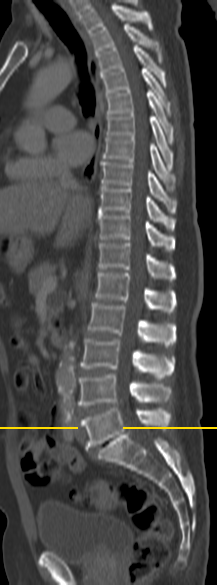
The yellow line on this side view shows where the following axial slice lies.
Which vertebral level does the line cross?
The line crosses the L5 vertebral body.
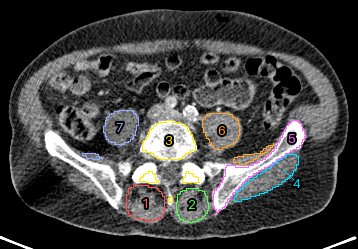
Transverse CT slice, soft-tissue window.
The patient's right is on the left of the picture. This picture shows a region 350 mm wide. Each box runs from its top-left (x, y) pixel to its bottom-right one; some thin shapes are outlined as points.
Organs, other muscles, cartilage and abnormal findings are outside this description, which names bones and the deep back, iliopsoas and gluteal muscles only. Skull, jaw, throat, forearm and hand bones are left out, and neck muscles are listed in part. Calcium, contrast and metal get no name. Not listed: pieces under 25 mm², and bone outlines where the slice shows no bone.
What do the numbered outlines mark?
1: right deep back muscles
2: left deep back muscles
3: L5 vertebra
4: left gluteus medius
5: left ilium
6: left psoas and iliacus
7: right psoas and iliacus
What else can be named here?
Right ilium: outline (48, 128) (55, 131) (77, 156) (107, 165) (112, 170) (115, 182) (121, 188) (118, 209) (85, 173) (48, 152) (45, 145)
Sacrum: (189, 162) to (225, 175) and (119, 162) to (130, 175) and (136, 167) to (145, 172)
Right gluteus medius: outline (49, 159) (61, 160) (84, 174) (95, 183) (98, 195) (83, 192) (54, 172) (49, 167)